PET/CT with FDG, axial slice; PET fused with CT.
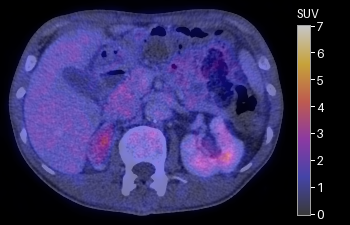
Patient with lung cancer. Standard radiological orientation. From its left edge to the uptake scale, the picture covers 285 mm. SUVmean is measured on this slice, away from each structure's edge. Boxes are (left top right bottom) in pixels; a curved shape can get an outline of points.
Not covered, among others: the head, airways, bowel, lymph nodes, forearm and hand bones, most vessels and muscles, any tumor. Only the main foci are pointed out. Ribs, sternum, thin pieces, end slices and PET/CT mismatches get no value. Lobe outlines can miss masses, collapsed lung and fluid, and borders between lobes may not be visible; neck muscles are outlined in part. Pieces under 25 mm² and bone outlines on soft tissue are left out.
Abdominal level.
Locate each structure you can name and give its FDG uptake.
Gallbladder (62 68 98 95): SUVmean 1.2, below the liver. Left kidney, (181 117 243 176), SUVmean 2.2, above the liver. Liver, (24 28 104 173) and (110 25 129 33), SUVmean 1.7. Pancreas (117 65 149 104) and (187 100 216 112): SUVmean 1.8, similar to the liver. The spleen is at (250 69 261 92). The stomach is at (97 37 138 67), SUVmean 1.4, below the liver. Aorta (145 100 166 121): SUVmean 1.5, similar to the liver. Inferior vena cava, (116 99 138 119), SUVmean 1.9, similar to the liver. Left deep back muscles, (151 182 227 210), SUVmean 0.7. Right deep back muscles, (71 182 138 210), SUVmean 0.8. Left psoas: (168 136 178 167). Right psoas: (111 146 118 170). The vertebrae (parts of two levels) are at (119 126 186 195) and (151 182 156 189), SUVmean 1.7. Right ribs: (25 56 33 70) and (17 88 24 96) and (20 129 26 141) and (42 165 52 173). Left ribs: (259 59 269 68) and (267 85 273 95) and (267 126 272 142) and (241 163 250 170).